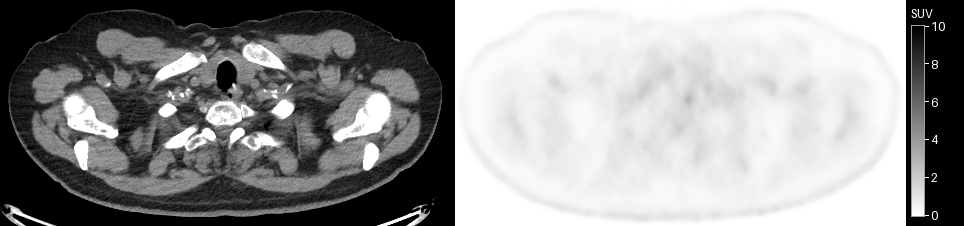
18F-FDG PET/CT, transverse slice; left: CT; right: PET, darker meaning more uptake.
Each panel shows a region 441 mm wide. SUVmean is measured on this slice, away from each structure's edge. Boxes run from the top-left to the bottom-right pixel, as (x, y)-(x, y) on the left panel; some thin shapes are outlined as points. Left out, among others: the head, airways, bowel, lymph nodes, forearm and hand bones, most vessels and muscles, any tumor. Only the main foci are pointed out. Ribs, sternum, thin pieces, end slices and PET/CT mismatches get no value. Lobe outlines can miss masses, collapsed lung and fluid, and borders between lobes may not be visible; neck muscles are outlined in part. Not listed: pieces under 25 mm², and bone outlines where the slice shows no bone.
Lower neck and top of the chest.
Anatomy and uptake:
- Left thyroid lobe: (226, 54)-(254, 83); SUVmean about 1.6
- Right thyroid lobe: (200, 53)-(225, 84); SUVmean about 1.7
- Left deep back muscles: (228, 145)-(258, 174); SUVmean about 1.1
- Right deep back muscles: (184, 145)-(217, 174); SUVmean about 0.9
- Left clavicle: (244, 46)-(285, 70); SUVmean about 0.8
- Right clavicle: (155, 54)-(204, 81); SUVmean about 0.6
- Left humerus: (362, 92)-(391, 125); SUVmean about 0.6
- Right humerus: (63, 93)-(88, 117)
- Left scapula: (334, 108)-(381, 140) and (363, 143)-(379, 168); SUVmean about 0.8
- Right scapula: outline (87, 106) (92, 108) (99, 121) (111, 125) (117, 133) (113, 137) (101, 134) (90, 137) (86, 168) (82, 168) (74, 146) (86, 135) (72, 127) (67, 118); SUVmean about 0.8
- Vertebrae (parts of two levels): (206, 102)-(241, 124) and (185, 128)-(214, 150) and (228, 131)-(243, 148) and (243, 136)-(259, 149); SUVmean about 1.4
- Right ribs: (159, 103)-(175, 116) and (164, 126)-(196, 147)
- Left ribs: (271, 98)-(293, 118) and (243, 107)-(252, 114) and (256, 133)-(277, 144)